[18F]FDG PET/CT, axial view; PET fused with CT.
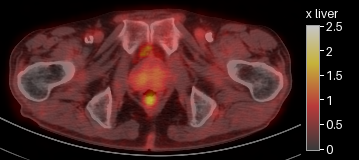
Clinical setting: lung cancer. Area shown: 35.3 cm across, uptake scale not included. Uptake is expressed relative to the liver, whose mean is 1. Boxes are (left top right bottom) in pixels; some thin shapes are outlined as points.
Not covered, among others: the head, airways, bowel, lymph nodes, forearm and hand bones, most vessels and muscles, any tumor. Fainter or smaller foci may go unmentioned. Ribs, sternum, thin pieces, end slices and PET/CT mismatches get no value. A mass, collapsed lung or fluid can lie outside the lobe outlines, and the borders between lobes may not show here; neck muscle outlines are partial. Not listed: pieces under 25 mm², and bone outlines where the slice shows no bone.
Pelvic level.
Left femoral artery: (206 33 212 41). Right femoral artery: (85 34 92 42). The left femoral vein is at (195 28 204 41). Right femoral vein at (94 31 102 42). Left gluteus maximus (169 103 270 140): about 0.4 x liver. The right gluteus maximus is at (30 101 137 138), about 0.3 x liver. The left iliopsoas muscle is at (218 35 245 54), about 0.5 x liver. Right iliopsoas muscle (56 39 80 54): about 0.4 x liver. Left pubis (150 18 180 54): about 0.7 x liver. Left ischium, (190 88 215 127), about 0.2 x liver. Right pubis (118 20 148 53): about 0.5 x liver. Right ischium, (87 88 111 128), about 0.2 x liver. The left femur is at (226 58 282 101), about 0.2 x liver. The right femur is at (17 60 75 101), about 0.1 x liver.